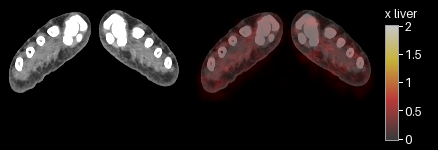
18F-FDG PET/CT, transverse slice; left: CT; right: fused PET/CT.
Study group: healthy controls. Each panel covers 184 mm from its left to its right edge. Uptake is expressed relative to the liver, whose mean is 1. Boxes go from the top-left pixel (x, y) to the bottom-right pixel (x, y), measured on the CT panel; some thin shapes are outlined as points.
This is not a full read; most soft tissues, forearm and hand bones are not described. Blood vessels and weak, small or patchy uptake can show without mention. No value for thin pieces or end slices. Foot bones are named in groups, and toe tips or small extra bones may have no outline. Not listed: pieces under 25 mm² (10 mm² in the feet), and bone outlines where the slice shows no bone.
Ankle or foot level.
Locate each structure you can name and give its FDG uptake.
Left metatarsals (105, 18) to (127, 45) and (132, 27) to (153, 47) and (164, 57) to (171, 68) and (154, 48) to (161, 57): about 0.1 x liver. The right metatarsals are at (63, 17) to (85, 44) and (47, 26) to (59, 36) and (15, 57) to (23, 70) and (26, 46) to (34, 57) and (36, 36) to (45, 45), about 0.2 x liver. Left toe bones at (104, 14) to (120, 25). Right toe bones at (73, 15) to (86, 27).